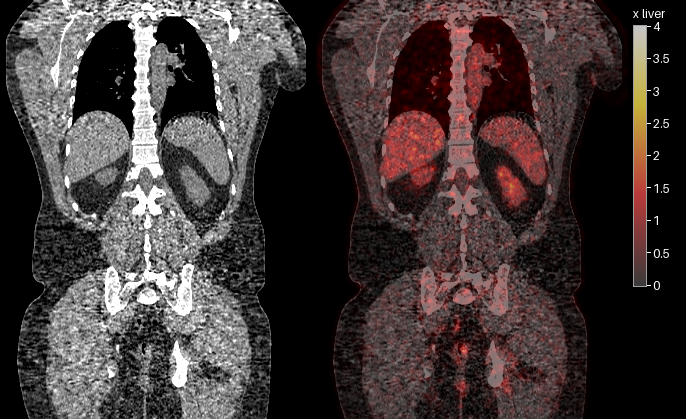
PET/CT with FDG, coronal view; left: CT; right: fused PET/CT.
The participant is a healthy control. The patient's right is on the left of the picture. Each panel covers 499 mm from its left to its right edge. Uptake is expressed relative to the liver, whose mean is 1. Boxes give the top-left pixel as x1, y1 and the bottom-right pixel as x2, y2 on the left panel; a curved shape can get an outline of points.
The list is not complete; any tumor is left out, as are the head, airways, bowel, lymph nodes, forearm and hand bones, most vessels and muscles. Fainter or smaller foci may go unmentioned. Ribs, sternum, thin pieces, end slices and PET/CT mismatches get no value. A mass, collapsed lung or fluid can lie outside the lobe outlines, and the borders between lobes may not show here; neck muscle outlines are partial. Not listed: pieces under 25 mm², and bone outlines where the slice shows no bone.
The plane lies in the back part of the trunk.
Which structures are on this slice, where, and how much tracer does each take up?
| Structure | Location | Uptake |
|---|---|---|
| left kidney | x1=180 y1=167 x2=209 y2=207 | mean uptake 1.2 times the liver's |
| right kidney | x1=94 y1=168 x2=117 y2=187 | - |
| liver | x1=66 y1=111 x2=128 y2=184 | here 1.0 times the whole liver's mean |
| left lower lobe | x1=161 y1=81 x2=217 y2=129 | mean uptake 0.3 times the liver's |
| right lower lobe | x1=72 y1=51 x2=134 y2=135 | mean uptake 0.4 times the liver's |
| left upper lobe | x1=155 y1=18 x2=214 y2=100 | mean uptake 0.4 times the liver's |
| right upper lobe | x1=79 y1=21 x2=132 y2=72 | mean uptake 0.3 times the liver's |
| spleen | x1=165 y1=117 x2=229 y2=185 | mean uptake 0.8 times the liver's |
| aorta | x1=151 y1=45 x2=167 y2=113 | mean uptake 0.9 times the liver's |
| pulmonary artery | x1=168 y1=54 x2=177 y2=62 | - |
| left deep back muscles | x1=151 y1=209 x2=189 y2=271 and x1=152 y1=0 x2=165 y2=8 | mean uptake 0.2 times the liver's |
| right deep back muscles | x1=104 y1=204 x2=142 y2=274 and x1=126 y1=0 x2=142 y2=12 | mean uptake 0.2 times the liver's |
| left gluteus maximus | x1=194 y1=287 x2=248 y2=418 | mean uptake 0.2 times the liver's |
| right gluteus maximus | x1=49 y1=270 x2=109 y2=418 | mean uptake 0.2 times the liver's |
| left gluteus medius | x1=192 y1=267 x2=212 y2=307 | mean uptake 0.2 times the liver's |
| left ilium | x1=177 y1=264 x2=192 y2=315 | mean uptake 0.5 times the liver's |
| left hip bone | x1=172 y1=341 x2=187 y2=386 | mean uptake 0.3 times the liver's |
| right ilium | x1=105 y1=267 x2=120 y2=313 | mean uptake 0.5 times the liver's |
| right ischium | x1=108 y1=369 x2=114 y2=376 | - |
| sacrum | x1=155 y1=280 x2=177 y2=311 and x1=117 y1=281 x2=140 y2=310 and x1=136 y1=289 x2=157 y2=304 | mean uptake 0.5 times the liver's |
| left scapula | outline 225,7 230,13 229,22 231,27 235,28 237,26 238,28 237,37 231,43 227,22 220,15 211,12 211,10 220,10 | mean uptake 0.2 times the liver's |
| right scapula | outline 61,0 66,0 70,13 81,12 73,18 62,37 55,85 52,80 51,67 58,56 63,29 70,20 69,12 and x1=85 y1=12 x2=91 y2=14 | - |
| vertebrae (parts of 17 levels) | x1=141 y1=3 x2=152 y2=9 and x1=147 y1=9 x2=167 y2=18 and x1=132 y1=12 x2=142 y2=20 and x1=133 y1=19 x2=154 y2=40 and x1=134 y1=41 x2=154 y2=55 and x1=134 y1=54 x2=149 y2=68 and x1=134 y1=69 x2=147 y2=81 and x1=132 y1=84 x2=149 y2=96 and x1=132 y1=97 x2=153 y2=110 and x1=133 y1=111 x2=154 y2=126 and x1=132 y1=127 x2=156 y2=144 and x1=132 y1=145 x2=157 y2=163 and x1=146 y1=164 x2=159 y2=176 and x1=132 y1=166 x2=140 y2=178 and outline 136,185 139,186 140,191 145,196 152,191 153,186 165,192 164,195 157,195 153,199 154,214 151,213 146,203 142,213 138,213 139,199 131,195 122,195 124,192 132,192 and x1=155 y1=205 x2=160 y2=213 and x1=132 y1=207 x2=137 y2=214 and x1=144 y1=215 x2=150 y2=228 and x1=143 y1=234 x2=150 y2=251 and x1=144 y1=253 x2=150 y2=269 and x1=144 y1=270 x2=161 y2=279 | mean uptake 0.7 times the liver's |
| right ribs | x1=129 y1=23 x2=133 y2=28 and x1=86 y1=32 x2=93 y2=40 and x1=77 y1=50 x2=82 y2=58 and x1=73 y1=66 x2=76 y2=72 and x1=71 y1=79 x2=75 y2=87 and x1=70 y1=95 x2=74 y2=106 and x1=68 y1=117 x2=71 y2=126 and x1=65 y1=145 x2=68 y2=154 and x1=126 y1=171 x2=132 y2=179 and x1=65 y1=176 x2=68 y2=185 and x1=73 y1=202 x2=76 y2=208 | - |
| left ribs | outline 169,9 178,12 178,14 181,15 183,18 191,19 196,23 198,27 195,27 189,21 185,20 182,17 178,17 177,15 167,15 166,12 and x1=154 y1=26 x2=156 y2=31 and x1=206 y1=44 x2=210 y2=52 and x1=212 y1=60 x2=215 y2=68 and x1=214 y1=73 x2=217 y2=80 and x1=214 y1=86 x2=218 y2=93 and x1=216 y1=100 x2=220 y2=110 and x1=219 y1=120 x2=223 y2=131 and x1=228 y1=149 x2=231 y2=159 and x1=159 y1=168 x2=161 y2=175 and x1=232 y1=183 x2=234 y2=192 and x1=219 y1=211 x2=223 y2=219 | - |
On PET there is increased uptake at x1=194 y1=183 x2=196 y2=187, in or next to the left kidney (peak uptake 2.2 times the liver's mean).